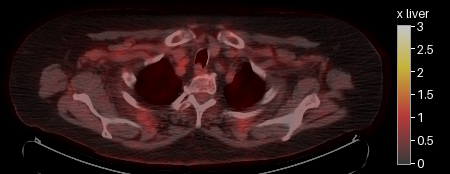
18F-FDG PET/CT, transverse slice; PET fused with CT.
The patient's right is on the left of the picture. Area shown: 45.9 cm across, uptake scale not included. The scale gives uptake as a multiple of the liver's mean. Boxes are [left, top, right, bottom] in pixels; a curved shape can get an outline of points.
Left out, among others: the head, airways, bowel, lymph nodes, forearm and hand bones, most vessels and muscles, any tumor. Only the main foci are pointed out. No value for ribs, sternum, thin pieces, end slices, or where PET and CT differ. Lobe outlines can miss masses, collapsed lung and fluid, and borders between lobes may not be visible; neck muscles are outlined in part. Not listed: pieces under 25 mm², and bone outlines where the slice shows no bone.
The slice passes through the thoracic inlet.
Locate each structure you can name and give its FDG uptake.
Left upper lobe [226, 65, 262, 108]: mean uptake 0.3 times the liver's. The right upper lobe is at [138, 60, 180, 104], mean uptake 0.3 times the liver's. Left thyroid lobe at [208, 41, 219, 55]. Right thyroid lobe: [195, 39, 202, 47]. Left deep back muscles [203, 108, 223, 127]: mean uptake 0.3 times the liver's. The right deep back muscles are at [170, 108, 194, 127], mean uptake 0.3 times the liver's. The left clavicle is at [221, 33, 244, 47]. The right clavicle is at [164, 31, 189, 46]. Left scapula, outline 310,94 316,95 319,103 303,112 301,124 288,138 283,138 288,131 285,123 259,124 286,115, mean uptake 0.3 times the liver's. Right scapula at outline 81,93 88,95 100,114 129,119 137,124 109,123 106,128 110,137 104,136 101,120 85,102 73,97. Vertebrae (parts of two levels) [189, 75, 215, 93] and [177, 95, 194, 109] and [193, 100, 214, 127]: mean uptake 0.6 times the liver's. The right ribs are at [145, 49, 165, 65] and [123, 72, 135, 86] and [173, 87, 188, 107] and [123, 92, 140, 108]. Left ribs: [250, 60, 264, 77] and [261, 89, 275, 103] and [226, 111, 256, 118].